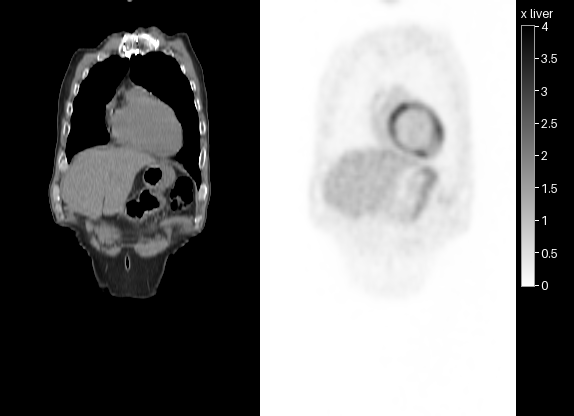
[18F]FDG PET/CT, coronal reformat; CT on the left, PET in inverted gray scale on the right.
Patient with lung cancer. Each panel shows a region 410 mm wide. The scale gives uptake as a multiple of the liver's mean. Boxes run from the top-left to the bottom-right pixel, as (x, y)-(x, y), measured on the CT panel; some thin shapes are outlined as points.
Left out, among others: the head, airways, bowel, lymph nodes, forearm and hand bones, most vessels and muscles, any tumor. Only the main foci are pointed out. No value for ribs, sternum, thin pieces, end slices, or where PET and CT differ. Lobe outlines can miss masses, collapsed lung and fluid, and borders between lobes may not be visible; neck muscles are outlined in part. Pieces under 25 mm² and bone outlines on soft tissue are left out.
The plane lies in the front part of the trunk.
Liver (62, 147)-(155, 218): mean uptake on this slice 1.0 times the whole liver's mean. Left lower lobe: (183, 163)-(199, 184). Right lower lobe at (67, 150)-(76, 162). Right middle lobe, (67, 100)-(108, 149), mean uptake 0.2 times the liver's. The left upper lobe is at (130, 53)-(199, 162), mean uptake 0.2 times the liver's. Right upper lobe, (76, 56)-(128, 99), mean uptake 0.2 times the liver's. Stomach, (122, 163)-(175, 221), mean uptake 0.8 times the liver's. The myocardium is at outline (150, 100) (165, 103) (166, 106) (173, 109) (174, 115) (181, 125) (182, 146) (177, 152) (172, 152) (171, 155) (155, 152) (139, 137) (136, 116) (139, 109) (145, 103) (149, 103), mean uptake 1.2 times the liver's. Right atrium: (106, 100)-(113, 130). Left ventricle, (147, 109)-(178, 149), mean uptake 1.0 times the liver's. Right ventricle, (113, 88)-(152, 152), mean uptake 1.1 times the liver's. Sternum at (119, 34)-(152, 55). The right ribs are at (83, 69)-(87, 77) and (74, 84)-(78, 93) and (67, 103)-(72, 112) and (64, 125)-(69, 133). Left ribs: (169, 50)-(172, 55) and (180, 66)-(184, 71) and (190, 81)-(195, 90) and (194, 100)-(199, 108) and (200, 122)-(204, 133) and (199, 150)-(204, 165).